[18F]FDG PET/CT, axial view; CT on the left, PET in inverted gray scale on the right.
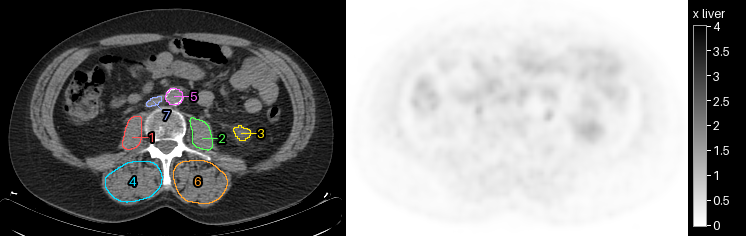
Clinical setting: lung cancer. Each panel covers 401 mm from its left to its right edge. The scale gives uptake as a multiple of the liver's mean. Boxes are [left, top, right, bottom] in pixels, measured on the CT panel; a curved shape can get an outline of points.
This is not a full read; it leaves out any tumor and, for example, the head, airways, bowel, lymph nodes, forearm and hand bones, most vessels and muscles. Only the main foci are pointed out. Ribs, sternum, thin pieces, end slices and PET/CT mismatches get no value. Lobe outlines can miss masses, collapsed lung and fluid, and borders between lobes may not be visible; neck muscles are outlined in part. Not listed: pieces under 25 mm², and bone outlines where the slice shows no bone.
Abdomen.
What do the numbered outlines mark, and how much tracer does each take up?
1: right psoas, mean uptake 0.4 times the liver's
2: left psoas, mean uptake 0.3 times the liver's
3: left kidney
4: right deep back muscles, mean uptake 0.3 times the liver's
5: aorta, mean uptake 0.7 times the liver's
6: left deep back muscles, mean uptake 0.3 times the liver's
7: inferior vena cava
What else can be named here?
Vertebra: outline 162,108 176,111 182,116 185,123 182,144 209,158 185,150 179,156 173,156 168,165 169,183 166,184 161,159 152,157 145,150 152,146 167,155 178,145 172,139 151,141 146,134 147,118; mean uptake 0.5 times the liver's